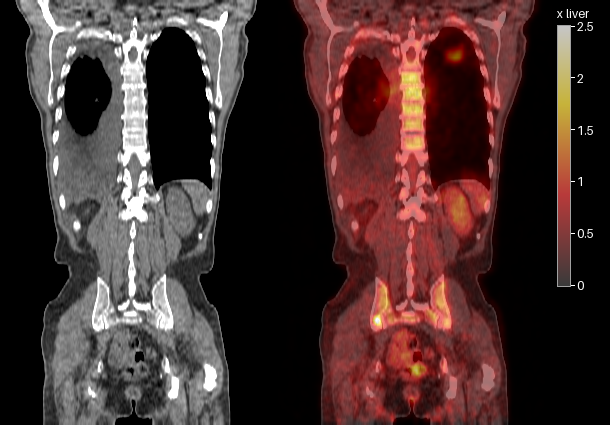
18F-FDG PET/CT, coronal reformat; CT on the left, PET fused with CT on the right.
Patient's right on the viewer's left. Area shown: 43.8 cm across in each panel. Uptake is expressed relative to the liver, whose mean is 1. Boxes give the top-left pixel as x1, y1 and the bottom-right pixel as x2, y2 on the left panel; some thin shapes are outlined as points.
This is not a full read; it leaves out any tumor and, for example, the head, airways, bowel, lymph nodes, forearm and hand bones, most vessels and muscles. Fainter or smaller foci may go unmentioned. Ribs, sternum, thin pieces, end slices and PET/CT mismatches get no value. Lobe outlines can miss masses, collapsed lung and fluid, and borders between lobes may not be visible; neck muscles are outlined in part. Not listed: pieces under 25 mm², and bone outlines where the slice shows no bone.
The plane lies in the back part of the trunk.
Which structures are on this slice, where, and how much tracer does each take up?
Left kidney, x1=166 y1=187 x2=192 y2=233, mean uptake 1.2 times the liver's. Left lower lobe, x1=147 y1=53 x2=210 y2=186, mean uptake 0.2 times the liver's. The right lower lobe is at x1=65 y1=56 x2=110 y2=136, mean uptake 0.4 times the liver's. Left upper lobe x1=150 y1=28 x2=203 y2=77: mean uptake 0.4 times the liver's. The right upper lobe is at x1=84 y1=59 x2=89 y2=61. The spleen is at x1=183 y1=181 x2=206 y2=215, mean uptake 0.8 times the liver's. The left deep back muscles are at x1=136 y1=209 x2=166 y2=299 and x1=138 y1=9 x2=154 y2=36, mean uptake 0.6 times the liver's. Right deep back muscles, x1=91 y1=206 x2=128 y2=302 and x1=111 y1=16 x2=130 y2=40, mean uptake 0.5 times the liver's. Left gluteus maximus, x1=190 y1=316 x2=216 y2=361 and x1=201 y1=419 x2=207 y2=424, mean uptake 0.4 times the liver's. Right gluteus maximus x1=53 y1=306 x2=87 y2=383 and x1=60 y1=409 x2=74 y2=424: mean uptake 0.5 times the liver's. The left gluteus medius is at x1=167 y1=278 x2=189 y2=330, mean uptake 0.4 times the liver's. Right gluteus medius at x1=79 y1=284 x2=95 y2=315. Left ilium x1=152 y1=275 x2=172 y2=330: mean uptake 1.1 times the liver's. The left hip bone is at outline 164,356 168,359 170,374 174,378 177,378 178,381 177,396 174,399 169,399 168,396 171,390 171,375 163,368 162,362. Right ilium x1=92 y1=278 x2=108 y2=330: mean uptake 1.3 times the liver's. Right hip bone at x1=97 y1=362 x2=102 y2=371. Right ischium at x1=89 y1=387 x2=95 y2=396. Sacrum, x1=104 y1=309 x2=140 y2=327 and outline 133,300 136,303 149,303 150,308 154,312 157,312 159,316 157,327 148,321 147,312 144,308 136,308 133,305 and x1=118 y1=300 x2=128 y2=308, mean uptake 1.1 times the liver's. The left femur is at x1=204 y1=366 x2=216 y2=390. Left scapula outline 222,12 226,12 226,21 221,31 222,46 219,69 221,105 216,105 218,59 221,41 218,31 214,30 213,27 207,27 203,22 217,22 221,18: mean uptake 0.6 times the liver's. Right scapula at outline 37,0 49,0 47,5 51,18 56,25 61,25 62,28 63,25 64,28 74,28 75,25 78,25 78,27 75,27 74,30 60,30 59,33 56,33 53,37 51,47 52,80 50,84 52,102 50,103 50,105 50,103 48,102 49,84 51,80 49,47 53,31 49,27 48,22 45,21 40,3 37,2. Vertebrae (parts of 16 levels) x1=133 y1=19 x2=136 y2=24 and x1=130 y1=28 x2=136 y2=40 and x1=113 y1=34 x2=151 y2=49 and x1=123 y1=47 x2=142 y2=71 and x1=122 y1=72 x2=143 y2=86 and x1=123 y1=84 x2=144 y2=99 and x1=123 y1=100 x2=145 y2=115 and x1=122 y1=116 x2=145 y2=133 and x1=123 y1=134 x2=146 y2=149 and x1=123 y1=150 x2=130 y2=165 and x1=136 y1=150 x2=146 y2=165 and x1=123 y1=169 x2=130 y2=196 and x1=139 y1=172 x2=146 y2=183 and x1=121 y1=187 x2=158 y2=218 and x1=119 y1=209 x2=124 y2=218 and x1=143 y1=209 x2=147 y2=221 and x1=130 y1=222 x2=135 y2=236 and x1=128 y1=244 x2=133 y2=258 and x1=128 y1=259 x2=135 y2=274 and x1=129 y1=275 x2=135 y2=290: mean uptake 1.5 times the liver's. The right ribs are at x1=78 y1=31 x2=111 y2=40 and x1=67 y1=47 x2=74 y2=55 and x1=115 y1=47 x2=121 y2=55 and x1=61 y1=66 x2=68 y2=77 and x1=58 y1=84 x2=63 y2=99 and x1=56 y1=109 x2=61 y2=121 and x1=53 y1=131 x2=58 y2=143 and x1=118 y1=153 x2=121 y2=161 and x1=53 y1=156 x2=57 y2=174 and x1=117 y1=172 x2=121 y2=180 and x1=59 y1=197 x2=63 y2=208 and x1=74 y1=222 x2=78 y2=230. Left ribs at x1=169 y1=19 x2=185 y2=24 and x1=188 y1=31 x2=200 y2=43 and x1=150 y1=34 x2=157 y2=43 and x1=143 y1=50 x2=147 y2=58 and x1=198 y1=50 x2=205 y2=58 and x1=202 y1=66 x2=209 y2=77 and x1=206 y1=87 x2=211 y2=102 and x1=209 y1=112 x2=214 y2=124 and x1=211 y1=134 x2=215 y2=146 and x1=148 y1=153 x2=149 y2=158 and x1=211 y1=159 x2=214 y2=177 and x1=149 y1=175 x2=151 y2=183 and x1=207 y1=200 x2=211 y2=211.
There is a focus of increased uptake in the left lung field, in or next to the left upper lobe (peak uptake 1.6 times the liver's mean), at x1=174 y1=53 x2=181 y2=58.